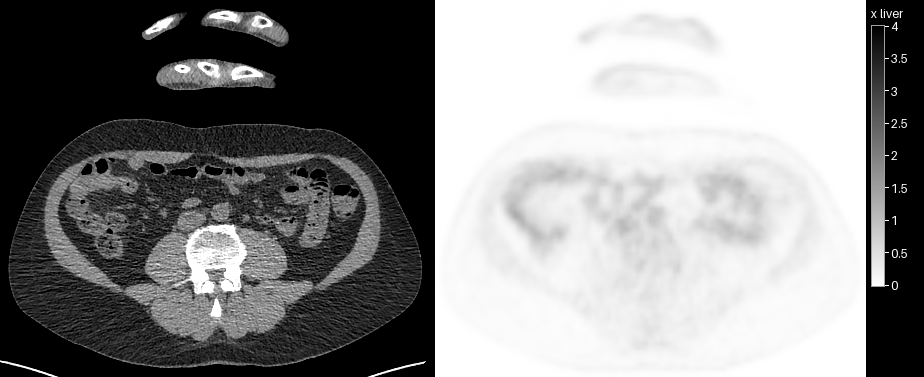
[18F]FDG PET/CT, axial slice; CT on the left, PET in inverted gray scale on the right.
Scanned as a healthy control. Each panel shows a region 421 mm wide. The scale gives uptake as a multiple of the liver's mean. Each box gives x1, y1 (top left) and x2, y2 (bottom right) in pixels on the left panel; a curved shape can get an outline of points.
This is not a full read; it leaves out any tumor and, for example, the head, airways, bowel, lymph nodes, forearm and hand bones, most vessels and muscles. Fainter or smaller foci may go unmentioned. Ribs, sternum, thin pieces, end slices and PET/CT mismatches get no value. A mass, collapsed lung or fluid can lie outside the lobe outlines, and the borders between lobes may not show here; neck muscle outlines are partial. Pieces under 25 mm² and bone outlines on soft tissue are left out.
The slice passes through the abdomen.
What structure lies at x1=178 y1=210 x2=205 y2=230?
Inferior vena cava, mean uptake 0.8 times the liver's.
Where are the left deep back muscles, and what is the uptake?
At x1=225 y1=284 x2=282 y2=334; mean uptake 0.2 times the liver's.
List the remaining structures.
Right psoas: x1=148 y1=234 x2=187 y2=280; mean uptake 0.3 times the liver's
Left psoas: x1=241 y1=231 x2=284 y2=277; mean uptake 0.3 times the liver's
Right deep back muscles: x1=152 y1=291 x2=210 y2=337; mean uptake 0.2 times the liver's
Vertebrae (parts of two levels): x1=181 y1=224 x2=245 y2=293 and x1=221 y1=280 x2=233 y2=290 and x1=201 y1=281 x2=213 y2=293 and x1=211 y1=300 x2=220 y2=316; mean uptake 0.5 times the liver's
Aorta: x1=210 y1=203 x2=229 y2=221; mean uptake 0.8 times the liver's